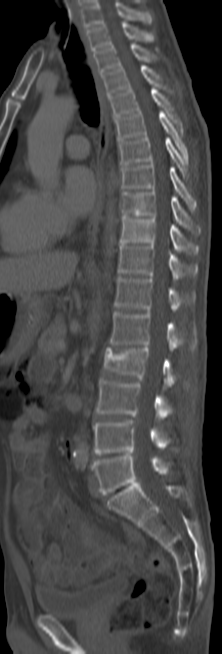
CT, curved sagittal reformat along the spine, bone window.
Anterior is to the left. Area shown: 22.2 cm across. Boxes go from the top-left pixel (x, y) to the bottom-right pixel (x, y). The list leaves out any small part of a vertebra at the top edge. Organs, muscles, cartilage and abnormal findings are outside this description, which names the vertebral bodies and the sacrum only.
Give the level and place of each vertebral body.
[{"structure": "T1", "location": "(82, 6) to (103, 25)"}, {"structure": "T2", "location": "(88, 28) to (109, 47)"}, {"structure": "T3", "location": "(95, 49) to (117, 69)"}, {"structure": "T4", "location": "(104, 70) to (128, 92)"}, {"structure": "T5", "location": "(111, 92) to (137, 116)"}, {"structure": "T6", "location": "(117, 115) to (145, 138)"}, {"structure": "T7", "location": "(120, 140) to (151, 163)"}, {"structure": "T8", "location": "(123, 165) to (154, 188)"}, {"structure": "T9", "location": "(123, 192) to (155, 215)"}, {"structure": "T10", "location": "(121, 219) to (155, 242)"}, {"structure": "T11", "location": "(118, 246) to (154, 272)"}, {"structure": "T12", "location": "(115, 279) to (153, 308)"}, {"structure": "L1", "location": "(111, 313) to (150, 344)"}, {"structure": "L2", "location": "(105, 348) to (148, 374)"}, {"structure": "L3", "location": "(98, 381) to (139, 413)"}, {"structure": "L4", "location": "(95, 420) to (133, 452)"}, {"structure": "L5", "location": "(93, 456) to (133, 491)"}, {"structure": "sacrum and coccyx", "location": "(107, 480) to (205, 638)"}]